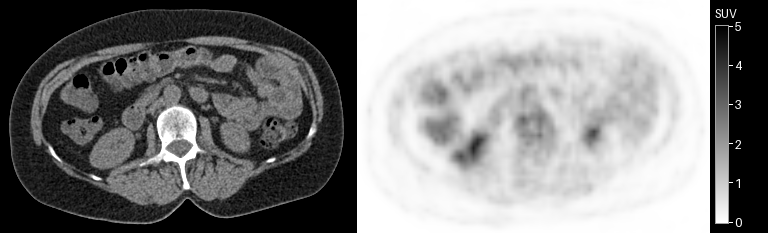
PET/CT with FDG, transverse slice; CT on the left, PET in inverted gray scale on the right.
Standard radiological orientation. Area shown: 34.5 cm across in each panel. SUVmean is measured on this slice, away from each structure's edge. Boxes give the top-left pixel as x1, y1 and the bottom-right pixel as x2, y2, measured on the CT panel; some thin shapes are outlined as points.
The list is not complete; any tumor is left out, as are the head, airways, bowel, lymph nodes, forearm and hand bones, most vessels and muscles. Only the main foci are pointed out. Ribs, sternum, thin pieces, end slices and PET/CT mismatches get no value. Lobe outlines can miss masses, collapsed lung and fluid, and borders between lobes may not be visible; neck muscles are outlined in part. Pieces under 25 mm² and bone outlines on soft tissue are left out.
The slice passes through the abdomen.
| Structure | Location | Uptake |
|---|---|---|
| left kidney | x1=220 y1=122 x2=250 y2=152 | SUVmean 2.3 |
| right kidney | x1=90 y1=128 x2=134 y2=167 | SUVmean 2.6 |
| aorta | x1=163 y1=85 x2=180 y2=102 | SUVmean 1.7 |
| inferior vena cava | x1=149 y1=100 x2=162 y2=110 | - |
| left deep back muscles | x1=190 y1=157 x2=246 y2=198 | SUVmean 0.8 |
| right deep back muscles | x1=112 y1=167 x2=180 y2=202 | SUVmean 0.7 |
| left psoas | x1=200 y1=117 x2=211 y2=144 | - |
| right psoas | x1=147 y1=126 x2=154 y2=150 | - |
| vertebra | outline 172,106 185,108 196,120 194,142 200,150 183,163 188,183 186,189 179,162 163,158 147,162 163,149 157,120 | SUVmean 2.1 |
| right rib | x1=49 y1=145 x2=59 y2=159 | - |
Increased uptake in or close to the right kidney lies at x1=115 y1=140 x2=120 y2=151; peak SUV 4.3 in this picture.